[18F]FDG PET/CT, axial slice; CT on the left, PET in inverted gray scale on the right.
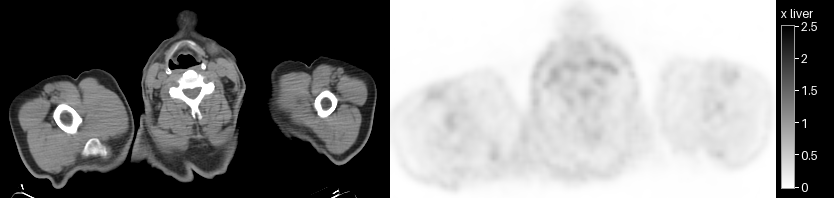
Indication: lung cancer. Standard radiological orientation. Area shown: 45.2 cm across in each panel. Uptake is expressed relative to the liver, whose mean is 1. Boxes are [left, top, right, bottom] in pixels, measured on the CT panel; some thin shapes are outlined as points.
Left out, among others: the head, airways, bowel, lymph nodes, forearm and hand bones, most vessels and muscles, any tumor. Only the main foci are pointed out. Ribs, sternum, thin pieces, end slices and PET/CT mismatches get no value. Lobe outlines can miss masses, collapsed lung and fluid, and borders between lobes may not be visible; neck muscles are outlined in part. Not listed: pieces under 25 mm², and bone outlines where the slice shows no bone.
Level of the middle cervical spine.
Left humerus, [315, 91, 336, 116], about 0.4 x liver. The right humerus is at [54, 104, 80, 133], about 0.5 x liver. The right scapula is at [86, 139, 102, 152]. Cervical vertebrae (parts of two levels): [183, 71, 196, 78] and outline 199,76 204,84 213,85 212,91 204,94 197,105 200,118 196,113 194,117 192,115 191,107 183,99 173,97 169,92 171,88 179,87 179,80 191,84.